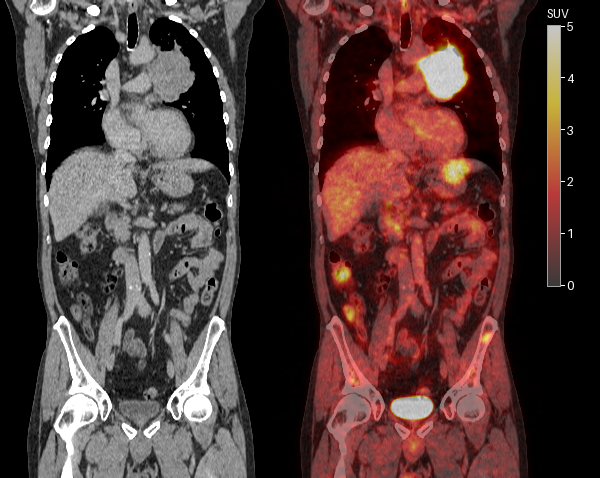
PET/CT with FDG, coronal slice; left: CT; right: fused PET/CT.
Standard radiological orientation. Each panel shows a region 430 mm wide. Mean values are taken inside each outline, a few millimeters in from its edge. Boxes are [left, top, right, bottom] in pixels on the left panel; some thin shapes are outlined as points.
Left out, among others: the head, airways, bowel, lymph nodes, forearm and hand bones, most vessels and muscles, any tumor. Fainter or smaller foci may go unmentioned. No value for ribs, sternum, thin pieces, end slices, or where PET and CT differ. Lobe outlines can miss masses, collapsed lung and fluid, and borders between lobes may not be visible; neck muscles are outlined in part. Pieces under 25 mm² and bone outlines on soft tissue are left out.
The plane lies in the middle of the trunk.
Bladder [119, 399, 159, 419]: peak above the display maximum of SUV 5. The liver is at [48, 148, 135, 241] and [153, 159, 208, 170], mean SUV 2.0. Lower lobe of the left lung, [191, 116, 229, 181], mean SUV 0.3. The lower lobe of the right lung is at [45, 112, 104, 188], mean SUV 0.4. Middle lobe of the right lung [51, 94, 105, 125]: mean SUV 0.6. Upper lobe of the left lung outline 158,19 168,19 181,24 203,49 217,82 221,115 204,115 191,128 181,109 178,106 173,106 190,95 196,83 196,69 190,49 184,42 176,40 177,36 174,38 172,36 171,40 163,46 160,44 157,46 150,40 150,26: mean SUV 0.7. Upper lobe of the right lung, [53, 28, 118, 98], mean SUV 0.4. Pancreas, [114, 216, 129, 241] and [168, 202, 185, 213], mean SUV 2.0. Stomach with its contents, [152, 167, 192, 196], mean SUV 2.1; in or next to it: SUV up to 4.9 here. Heart muscle outline 158,109 174,109 180,112 184,116 186,123 189,124 192,140 189,149 182,155 168,158 167,156 155,155 150,151 145,135 149,137 150,141 154,142 157,148 165,152 180,150 186,138 180,122 168,113 157,113: mean SUV 1.6. The left atrium is at outline 134,103 148,105 152,111 156,112 152,123 149,124 146,130 141,125 145,111 142,108 136,108 132,111 128,111 125,108 126,105 133,105. The right atrium is at [101, 109, 143, 151], mean SUV 1.6. Left ventricle, [145, 114, 185, 151], mean SUV 1.9. Aorta [138, 231, 149, 280] and [130, 47, 154, 63] and [134, 112, 140, 119]: mean SUV 1.6. The left common iliac artery is at [147, 279, 158, 305]. Left iliac artery at [163, 330, 168, 342]. Right iliac artery: [113, 317, 121, 344]. The left common iliac vein is at [136, 292, 149, 318]. Left iliac vein: [167, 358, 173, 376]. The right common iliac vein is at [123, 292, 135, 321], mean SUV 1.3. Right iliac vein at [106, 352, 114, 368]. IVC [124, 247, 137, 284] and [114, 146, 135, 168] and [118, 171, 130, 200]: mean SUV 1.5. The portal or splenic vein is at [161, 204, 167, 209] and [122, 202, 129, 207]. Pulmonary artery, [120, 73, 151, 93], mean SUV 1.9. Left gluteus medius [218, 332, 234, 396]: mean SUV 1.1. The right gluteus medius is at [40, 332, 61, 408], mean SUV 1.1. Left gluteus minimus, [209, 349, 224, 402], mean SUV 1.2. Right gluteus minimus [57, 347, 70, 398]: mean SUV 1.2. Left iliopsoas muscle, [169, 321, 207, 383] and [196, 427, 210, 445], mean SUV 1.2. The right iliopsoas muscle is at [71, 304, 116, 381] and [75, 433, 86, 451], mean SUV 1.2. The left iliac bone and acetabulum are at outline 214,315 217,315 223,322 223,327 210,352 205,373 208,393 187,396 186,400 185,398 182,401 179,417 175,419 167,408 169,399 174,390 190,376 197,365 204,350 208,326, mean SUV 1.3. Left pubis, [144, 422, 158, 438], mean SUV 1.3. Right iliac bone and acetabulum outline 61,315 69,324 74,350 86,372 107,394 110,413 105,419 101,419 101,411 97,404 96,408 88,398 73,398 72,394 69,393 73,381 69,358 59,335 59,330 54,327: mean SUV 1.2. The right pubis is at [122, 424, 135, 440], mean SUV 1.0. Left clavicle at [166, 0, 175, 5]. The right clavicle is at [87, 6, 98, 16], mean SUV 0.8. Left femur, [183, 394, 211, 421], mean SUV 0.6. Right femur [54, 394, 97, 477]: mean SUV 0.7. Right humerus, [31, 0, 54, 14], mean SUV 0.6. Right ribs at [82, 24, 93, 33] and [66, 36, 74, 44] and [56, 54, 61, 61] and [51, 73, 55, 81] and [47, 94, 52, 102] and [46, 114, 51, 125] and [45, 137, 49, 147] and [42, 161, 44, 173] and [43, 195, 47, 205] and [46, 234, 48, 243]. Left ribs: [169, 17, 181, 21] and [190, 30, 196, 36] and [204, 49, 209, 57] and [213, 67, 217, 76] and [220, 92, 224, 100] and [223, 112, 227, 123] and [226, 139, 231, 149] and [229, 163, 233, 173] and [228, 195, 231, 205].
An area of increased uptake lies in the chest, left of the midline, next to the upper lobe of the left lung and the aorta, covering [143, 43, 194, 98]; peak above the display maximum of SUV 5. There is a focus of increased uptake in the lower neck, near the midline (SUV up to 3.3 here), at [129, 0, 132, 5].
Further areas of uptake in the abdomen or pelvis: [67, 272, 73, 278]; SUV up to 4.7 here.